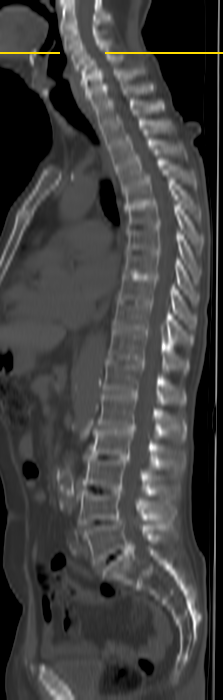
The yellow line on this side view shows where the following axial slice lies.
The slice is at C4.
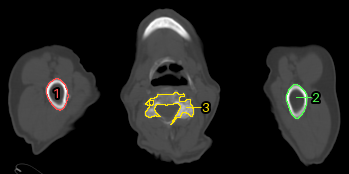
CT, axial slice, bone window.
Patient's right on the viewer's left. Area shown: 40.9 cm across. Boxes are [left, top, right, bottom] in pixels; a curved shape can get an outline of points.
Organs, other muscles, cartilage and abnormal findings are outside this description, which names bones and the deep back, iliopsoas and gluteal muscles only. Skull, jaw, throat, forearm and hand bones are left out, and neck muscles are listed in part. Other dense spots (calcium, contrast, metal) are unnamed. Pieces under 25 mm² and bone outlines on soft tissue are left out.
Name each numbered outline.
1: right humerus
2: left humerus
3: C4 vertebra
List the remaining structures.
Part of C5: [181, 113, 190, 118] and [165, 121, 171, 124]